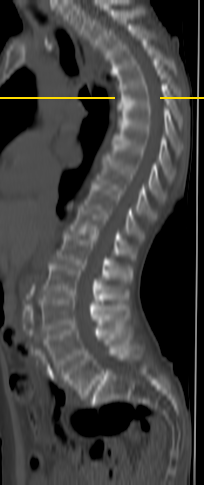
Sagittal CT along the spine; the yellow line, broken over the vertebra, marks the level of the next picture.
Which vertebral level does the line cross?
The slice is at T6.
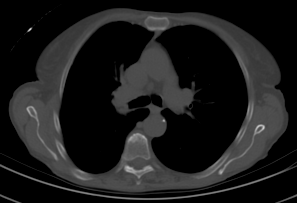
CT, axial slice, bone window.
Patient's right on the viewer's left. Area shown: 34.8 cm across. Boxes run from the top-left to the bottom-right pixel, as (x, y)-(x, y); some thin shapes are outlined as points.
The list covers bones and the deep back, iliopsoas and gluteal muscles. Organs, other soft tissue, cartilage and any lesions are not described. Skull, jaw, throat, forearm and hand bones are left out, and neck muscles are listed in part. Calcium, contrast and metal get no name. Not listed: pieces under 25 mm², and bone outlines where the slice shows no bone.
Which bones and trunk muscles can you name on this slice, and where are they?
T6 vertebra: (124, 133)-(149, 160) and (125, 166)-(152, 177). Left 3rd rib: (236, 54)-(248, 80). The left 4th rib is at (246, 103)-(252, 122). The left 5th rib is at (235, 128)-(245, 142). Left 6th rib: (193, 155)-(227, 178). Right 3rd rib at (60, 60)-(71, 96). Right 4th rib at (54, 114)-(59, 132). The right 5th rib is at (56, 141)-(65, 158). Right 6th rib at (74, 169)-(91, 179). The sternum is at (145, 16)-(169, 30). Left scapula at outline (259, 124) (262, 124) (264, 128) (254, 136) (251, 146) (240, 157) (233, 159) (222, 172) (219, 173) (219, 169) (227, 161) (239, 156) (250, 145) (254, 130). Right scapula at outline (28, 106) (32, 106) (37, 113) (39, 136) (56, 154) (57, 159) (39, 138) (37, 134) (37, 121) (27, 111). Left deep back muscles: (143, 174)-(164, 184). Right deep back muscles at (109, 174)-(134, 187).